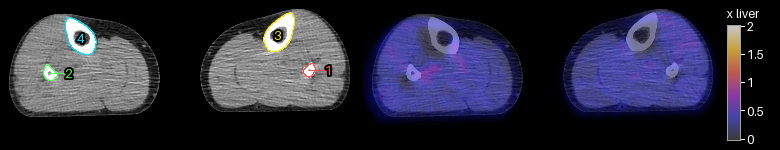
[18F]FDG PET/CT, axial slice; CT on the left, PET fused with CT on the right.
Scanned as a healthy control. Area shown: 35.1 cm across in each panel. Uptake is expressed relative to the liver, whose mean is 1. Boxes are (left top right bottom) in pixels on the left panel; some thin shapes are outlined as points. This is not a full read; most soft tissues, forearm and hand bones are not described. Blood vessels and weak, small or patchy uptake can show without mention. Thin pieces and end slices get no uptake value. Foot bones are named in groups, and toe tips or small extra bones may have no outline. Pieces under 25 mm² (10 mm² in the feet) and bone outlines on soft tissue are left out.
Lower legs.
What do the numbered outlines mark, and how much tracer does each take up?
1: left fibula
2: right fibula
3: left tibia, mean uptake 0.1 times the liver's
4: right tibia, mean uptake 0.2 times the liver's